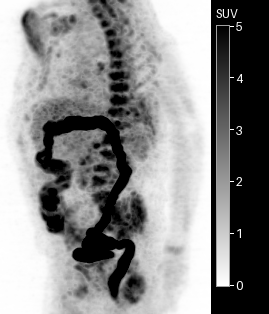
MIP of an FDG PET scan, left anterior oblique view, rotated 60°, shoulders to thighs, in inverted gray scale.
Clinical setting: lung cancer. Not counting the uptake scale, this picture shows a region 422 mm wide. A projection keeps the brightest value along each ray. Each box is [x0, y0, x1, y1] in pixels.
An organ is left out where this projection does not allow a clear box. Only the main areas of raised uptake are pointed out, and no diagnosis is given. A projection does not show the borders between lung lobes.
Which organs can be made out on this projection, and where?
| Structure | Location | Uptake |
|---|---|---|
| right kidney | [67, 131, 106, 192] | peak above SUV 5, the top of the scale |
| left kidney | [101, 145, 138, 194] | peak SUV 4.9 in this picture |
| urinary bladder | [69, 227, 130, 275] | peak above SUV 5, the top of the scale |
A focus of increased uptake lies over the right deep back muscles, at [94, 0, 118, 18]; peak above SUV 5, the top of the scale. Increased uptake in the right arm or shoulder covers [20, 10, 45, 56] (peak SUV 4.9 in this picture). There is a focus of increased uptake in the chest, left of the midline (peak SUV 4.8 in this picture), at [118, 79, 124, 81]. A focus of increased uptake lies in the chest, near the midline, at [95, 61, 105, 75]; peak SUV 4.4 in this picture. There is a focus of increased uptake in the chest, left of the midline (peak SUV 4.2 in this picture), at [105, 94, 109, 99]. Focal uptake in the chest, left of the midline, at [105, 106, 109, 108]: peak SUV 4.2 in this picture.
Further areas of uptake project over the abdomen or pelvis at [35, 115, 132, 232], [106, 239, 135, 299], [83, 236, 91, 243] and [92, 235, 94, 236]; brightest of these: peak above SUV 5, the top of the scale.